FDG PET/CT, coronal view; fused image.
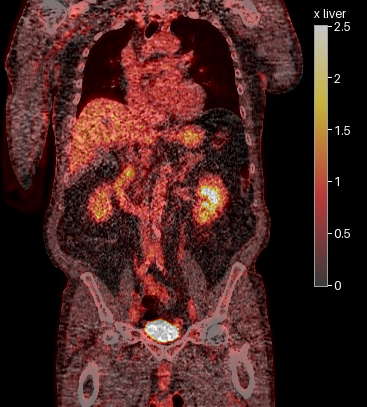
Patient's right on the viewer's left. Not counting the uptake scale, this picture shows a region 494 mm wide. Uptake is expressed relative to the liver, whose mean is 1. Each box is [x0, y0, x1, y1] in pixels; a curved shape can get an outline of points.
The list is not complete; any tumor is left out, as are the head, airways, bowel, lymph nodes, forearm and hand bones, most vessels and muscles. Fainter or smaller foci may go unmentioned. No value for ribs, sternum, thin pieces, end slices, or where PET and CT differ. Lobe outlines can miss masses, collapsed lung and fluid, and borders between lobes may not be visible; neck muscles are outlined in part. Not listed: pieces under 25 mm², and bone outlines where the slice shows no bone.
The plane lies in the middle of the trunk.
Structures:
- Left adrenal gland: [176, 171, 183, 182]
- Urinary bladder: [144, 325, 176, 340]; peak above 2.5 times the liver's mean, the top of the scale
- Gallbladder: [108, 157, 112, 162]
- Left kidney: [191, 174, 226, 224]; mean uptake 1.7 times the liver's
- Right kidney: [88, 184, 111, 222]
- Liver: [67, 101, 159, 186] and [138, 149, 151, 163]; mean uptake on this slice 1.0 times the whole liver's mean
- Left lower lobe: [203, 97, 239, 118]; mean uptake 0.1 times the liver's
- Right lower lobe: outline 93,97 116,98 117,100 122,100 122,104 112,100 94,99 88,101 77,115 77,105 79,104 79,101 84,98
- Right middle lobe: [80, 75, 122, 99]; mean uptake 0.3 times the liver's
- Left upper lobe: [171, 19, 235, 101]; mean uptake 0.2 times the liver's
- Right upper lobe: [83, 23, 132, 78]; mean uptake 0.2 times the liver's
- Pancreas: [182, 152, 204, 170] and [135, 189, 139, 195]; mean uptake 0.6 times the liver's
- Stomach: [166, 126, 204, 148]; mean uptake 1.0 times the liver's
- Myocardium: outline 185,79 199,83 202,86 204,89 204,106 197,115 190,119 179,121 172,118 170,114 190,113 198,100 198,94 194,88 190,85 180,85 181,81; mean uptake 0.6 times the liver's
- Left atrium: [153, 78, 178, 110]; mean uptake 0.9 times the liver's
- Right atrium: [126, 88, 159, 122]; mean uptake 0.9 times the liver's
- Left ventricle: [170, 86, 197, 113]; mean uptake 0.8 times the liver's
- Aorta: [149, 165, 167, 251] and [142, 38, 178, 59]; mean uptake 0.8 times the liver's
- Left common iliac artery: [155, 252, 164, 271]
- Left iliac artery: [188, 299, 192, 305]
- Right iliac artery: [138, 255, 154, 276] and [131, 307, 135, 311]; mean uptake 0.9 times the liver's
- Left external iliac or femoral vein: [188, 306, 195, 318]
- Right iliac or femoral vein: [131, 312, 138, 321]
- Inferior vena cava: [137, 205, 151, 254]
- Portal and splenic vein: [123, 146, 137, 164] and [179, 158, 181, 162]
- Pulmonary artery: [143, 57, 177, 72]; mean uptake 0.9 times the liver's
- Left gluteus medius: [238, 277, 257, 327]; mean uptake 0.3 times the liver's
- Right gluteus medius: [66, 290, 82, 331]; mean uptake 0.3 times the liver's
- Left gluteus minimus: [230, 285, 243, 330]; mean uptake 0.3 times the liver's
- Right gluteus minimus: [82, 285, 93, 321]; mean uptake 0.3 times the liver's
- Left iliopsoas: [180, 250, 230, 317]; mean uptake 0.3 times the liver's
- Right iliopsoas: [96, 271, 131, 321] and [99, 354, 107, 371]; mean uptake 0.3 times the liver's
- Left ilium, acetabulum and pubic bone: outline 235,262 240,262 244,268 233,285 223,320 214,321 209,326 201,342 186,340 171,361 167,361 165,347 178,341 191,325 211,317 227,286 230,271; mean uptake 0.5 times the liver's
- Right ilium, acetabulum and pubic bone: outline 84,272 89,272 92,275 103,304 111,313 113,321 125,322 132,328 140,329 147,338 162,347 162,358 159,361 142,342 127,342 114,324 101,320 90,288 80,277; mean uptake 0.4 times the liver's
- Right clavicle: [85, 0, 94, 3]
- Left femur: outline 218,324 226,326 229,347 239,350 243,344 248,346 246,358 253,372 253,388 246,399 233,386 230,377 229,351 227,347 212,345 207,340 208,329; mean uptake 0.2 times the liver's
- Right femur: [78, 362, 98, 406] and [102, 328, 118, 345]; mean uptake 0.2 times the liver's
- Right humerus: [38, 0, 66, 34]; mean uptake 0.2 times the liver's
- Left scapula: [225, 0, 258, 27]; mean uptake 0.5 times the liver's
- Right scapula: [66, 0, 88, 18]; mean uptake 0.6 times the liver's
- Vertebra: [149, 0, 164, 11]
- Right ribs: [114, 23, 123, 28] and [94, 32, 100, 39] and [83, 50, 88, 56] and [79, 64, 83, 69] and [76, 79, 81, 87] and [74, 94, 79, 103] and [69, 117, 75, 126] and [66, 143, 69, 153] and [63, 173, 67, 181]
- Left ribs: [189, 12, 198, 18] and [212, 20, 219, 27] and [226, 37, 231, 43] and [231, 53, 235, 60] and [235, 70, 239, 77] and [238, 85, 242, 93] and [240, 107, 243, 118] and [246, 133, 249, 144] and [250, 164, 253, 172]
On PET there is increased uptake at [201, 187, 217, 204] and [203, 202, 212, 210], in or next to the left kidney (brightest of these: peak above 2.5 times the liver's mean, the top of the scale).